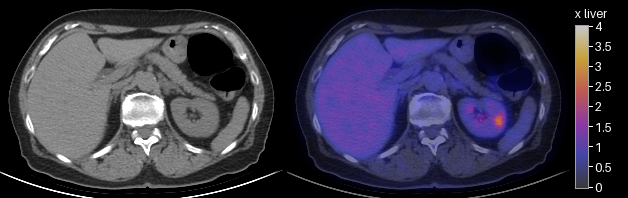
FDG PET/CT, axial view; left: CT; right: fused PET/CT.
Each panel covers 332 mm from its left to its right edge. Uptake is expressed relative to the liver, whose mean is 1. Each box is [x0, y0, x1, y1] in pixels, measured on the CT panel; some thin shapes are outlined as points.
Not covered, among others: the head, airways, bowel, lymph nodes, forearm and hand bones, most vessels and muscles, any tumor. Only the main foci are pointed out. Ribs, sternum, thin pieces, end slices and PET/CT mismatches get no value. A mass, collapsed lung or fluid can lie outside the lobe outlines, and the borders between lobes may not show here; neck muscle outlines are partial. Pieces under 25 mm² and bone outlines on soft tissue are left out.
Abdominal level.
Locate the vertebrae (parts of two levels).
At [124, 94, 161, 115] and [128, 120, 154, 126] and [154, 129, 159, 135] and [134, 136, 157, 154].
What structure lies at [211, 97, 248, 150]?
Spleen, mean uptake 0.6 times the liver's.
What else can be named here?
Right deep back muscles: [85, 147, 142, 178]; mean uptake 0.3 times the liver's
Right adrenal gland: [108, 91, 118, 106]
Right ribs: [26, 115, 32, 132] and [91, 146, 111, 157] and [57, 154, 68, 161]
Inferior vena cava: [112, 80, 127, 88]
Left deep back muscles: [152, 141, 204, 174]; mean uptake 0.3 times the liver's
Left adrenal gland: [163, 79, 182, 93]
Left kidney: [171, 97, 218, 136]; mean uptake 1.2 times the liver's
Aorta: [137, 71, 156, 91]; mean uptake 0.7 times the liver's
Pancreas: outline 152,53 173,62 189,82 214,96 214,99 185,91 172,81 162,66 149,58; mean uptake 0.5 times the liver's
Stomach: [162, 35, 187, 61]; mean uptake 0.6 times the liver's
Liver: [28, 32, 161, 157]; here 1.0 times the whole liver's mean
Portal and splenic vein: [110, 71, 120, 78]
Left ribs: [251, 72, 258, 83] and [253, 104, 256, 118] and [223, 142, 235, 153] and [185, 145, 202, 152]
Increased uptake in or close to the left kidney lies at [208, 116, 214, 125]; peak uptake 2.7 times the liver's mean.